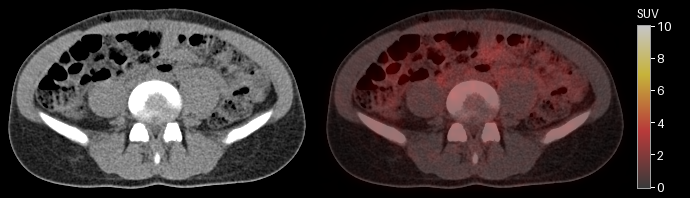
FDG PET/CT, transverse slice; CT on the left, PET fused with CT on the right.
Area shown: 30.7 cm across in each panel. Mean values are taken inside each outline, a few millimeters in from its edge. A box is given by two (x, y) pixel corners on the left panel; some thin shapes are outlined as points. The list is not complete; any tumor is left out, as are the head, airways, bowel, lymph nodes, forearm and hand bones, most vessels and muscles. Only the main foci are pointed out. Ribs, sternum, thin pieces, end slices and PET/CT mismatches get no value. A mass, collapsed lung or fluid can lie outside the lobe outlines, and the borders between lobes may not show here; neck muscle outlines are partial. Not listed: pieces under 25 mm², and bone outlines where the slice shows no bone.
Level of the iliac crests.
Anatomy and uptake:
Left common iliac artery: (166, 73)-(174, 80)
Left deep back muscles: (163, 135)-(220, 177); SUVmean 0.6
Right deep back muscles: (92, 135)-(151, 177); SUVmean 0.6
Left psoas: (179, 73)-(215, 119); SUVmean 0.9
Right psoas: (89, 80)-(126, 117); SUVmean 0.9
Left ilium: outline (272, 109) (271, 116) (259, 128) (253, 129) (240, 139) (224, 142) (227, 133) (245, 126)
Right ilium: outline (38, 112) (75, 127) (85, 133) (88, 140) (81, 143) (64, 136) (47, 125)
Vertebrae (parts of two levels): (129, 81)-(178, 112) and (167, 123)-(182, 140) and (129, 124)-(143, 140) and (136, 130)-(148, 140) and (164, 130)-(175, 140)